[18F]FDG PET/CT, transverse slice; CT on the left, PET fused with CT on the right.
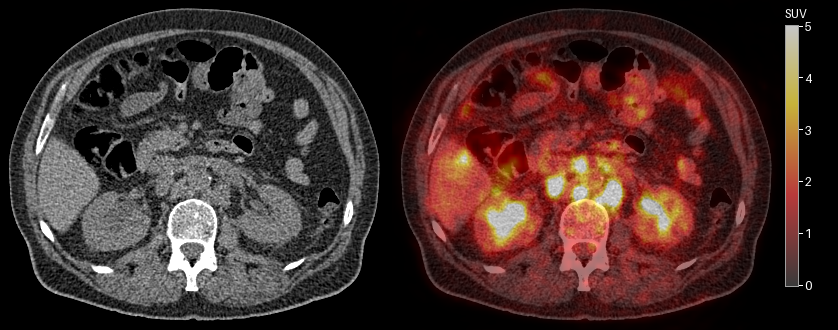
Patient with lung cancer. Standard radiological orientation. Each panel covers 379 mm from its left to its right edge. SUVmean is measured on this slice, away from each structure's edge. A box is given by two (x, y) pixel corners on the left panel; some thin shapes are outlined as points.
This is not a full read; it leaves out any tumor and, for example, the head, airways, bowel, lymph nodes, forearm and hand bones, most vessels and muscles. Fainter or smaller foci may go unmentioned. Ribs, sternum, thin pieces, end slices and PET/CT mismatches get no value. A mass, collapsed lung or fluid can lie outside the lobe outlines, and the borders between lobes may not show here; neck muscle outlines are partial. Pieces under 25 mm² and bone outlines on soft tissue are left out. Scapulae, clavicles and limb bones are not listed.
Abdominal level.
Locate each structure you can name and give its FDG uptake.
[{"structure": "left kidney", "location": "(238, 184)-(300, 242)", "uptake": "SUVmean 2.6, above the liver"}, {"structure": "right kidney", "location": "(81, 191)-(149, 250)", "uptake": "SUVmean 3.7, above the liver"}, {"structure": "liver", "location": "(38, 137)-(99, 231)", "uptake": "SUVmean 2.0 away from the focus"}, {"structure": "pancreas", "location": "(147, 127)-(186, 151)", "uptake": "SUVmean 1.4, below the liver"}, {"structure": "aorta", "location": "(187, 169)-(211, 191)", "uptake": "SUVmean 2.4, above the liver"}, {"structure": "inferior vena cava", "location": "(149, 157)-(176, 180)", "uptake": "SUVmean 1.9, similar to the liver"}, {"structure": "left deep back muscles", "location": "(201, 261)-(279, 302)", "uptake": "SUVmean 0.9"}, {"structure": "right deep back muscles", "location": "(104, 263)-(183, 300)", "uptake": "SUVmean 0.8"}, {"structure": "left psoas", "location": "(220, 217)-(237, 247)", "uptake": "SUVmean 0.9"}, {"structure": "right psoas", "location": "(152, 224)-(162, 245)"}, {"structure": "vertebrae (parts of two levels)", "location": "(168, 199)-(217, 270) and (176, 260)-(207, 290)", "uptake": "SUVmean 2.1"}, {"structure": "right ribs", "location": "(37, 115)-(52, 153) and (40, 220)-(52, 240) and (92, 266)-(111, 271)"}, {"structure": "left ribs", "location": "(344, 201)-(353, 222) and (286, 258)-(303, 268)"}]
Increased uptake in or close to the left kidney lies at (249, 197)-(277, 230); peak above SUV 5, the top of the scale. On PET there is increased uptake at (95, 202)-(133, 239), in or next to the right kidney (peak above SUV 5, the top of the scale).
Focal uptake in the liver, at (67, 154)-(75, 163): peak above SUV 5, the top of the scale.
Further areas of uptake in the abdomen or pelvis: (203, 180)-(229, 206), (155, 175)-(171, 196), (181, 185)-(195, 202) and (181, 158)-(194, 173); highest among them: peak above SUV 5, the top of the scale.